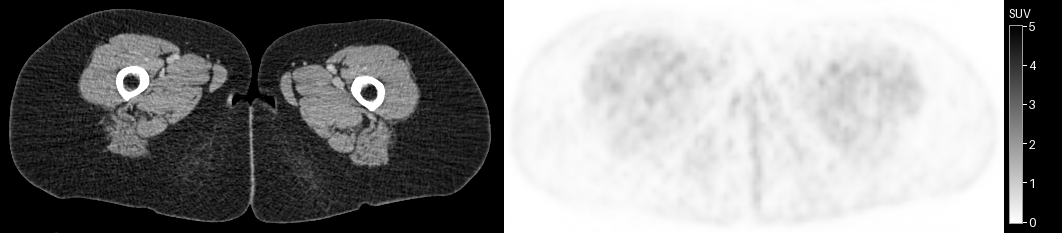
18F-FDG PET/CT, transverse slice; CT on the left, PET in inverted gray scale on the right.
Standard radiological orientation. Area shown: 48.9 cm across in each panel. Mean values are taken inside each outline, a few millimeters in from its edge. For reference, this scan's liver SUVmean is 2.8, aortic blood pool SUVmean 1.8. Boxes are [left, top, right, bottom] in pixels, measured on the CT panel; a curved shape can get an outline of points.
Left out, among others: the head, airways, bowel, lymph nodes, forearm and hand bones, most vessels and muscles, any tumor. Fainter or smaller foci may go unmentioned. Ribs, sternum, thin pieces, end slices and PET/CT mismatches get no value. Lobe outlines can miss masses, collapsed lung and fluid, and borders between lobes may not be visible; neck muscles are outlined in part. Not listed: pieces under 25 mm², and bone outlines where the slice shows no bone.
Upper thighs.
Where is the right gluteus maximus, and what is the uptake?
At [108, 117, 144, 153]; SUVmean about 0.5.
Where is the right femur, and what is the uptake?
At [116, 66, 148, 99]; SUVmean about 0.6.
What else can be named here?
Left gluteus maximus: [356, 123, 389, 162]; SUVmean about 0.5
Left femur: [351, 76, 384, 110]; SUVmean about 0.7